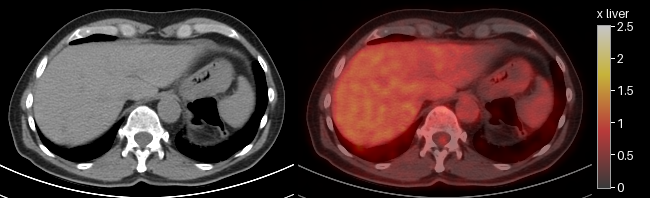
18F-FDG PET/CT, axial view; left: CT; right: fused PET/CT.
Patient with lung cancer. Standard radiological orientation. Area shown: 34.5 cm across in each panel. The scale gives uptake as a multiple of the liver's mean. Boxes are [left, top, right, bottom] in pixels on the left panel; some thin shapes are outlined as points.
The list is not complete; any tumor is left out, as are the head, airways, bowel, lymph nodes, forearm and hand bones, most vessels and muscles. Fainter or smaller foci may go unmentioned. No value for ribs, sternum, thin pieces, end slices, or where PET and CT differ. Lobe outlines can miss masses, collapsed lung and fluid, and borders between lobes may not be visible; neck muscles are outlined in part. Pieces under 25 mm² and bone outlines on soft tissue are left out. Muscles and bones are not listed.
Lower chest and upper abdomen.
| Structure | Location | Uptake |
|---|---|---|
| liver | [33, 42, 197, 144] | here 1.0 times the whole liver's mean |
| left lower lobe | outline 255,62 263,70 267,103 251,141 226,159 218,161 198,160 180,151 175,142 178,134 189,145 209,148 227,142 246,127 259,102 259,85 253,66 | mean uptake 0.3 times the liver's |
| right lower lobe | outline 119,122 121,123 108,150 91,159 69,160 50,150 52,145 69,149 94,143 and [40, 134, 48, 143] | - |
| right middle lobe | [72, 34, 112, 42] | - |
| spleen | [219, 78, 254, 127] | mean uptake 0.6 times the liver's |
| stomach | [179, 58, 233, 100] | mean uptake 0.6 times the liver's |
| aorta | [157, 96, 181, 121] | mean uptake 0.7 times the liver's |
| inferior vena cava | [125, 92, 136, 98] | - |